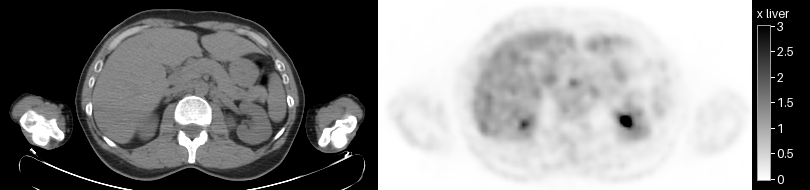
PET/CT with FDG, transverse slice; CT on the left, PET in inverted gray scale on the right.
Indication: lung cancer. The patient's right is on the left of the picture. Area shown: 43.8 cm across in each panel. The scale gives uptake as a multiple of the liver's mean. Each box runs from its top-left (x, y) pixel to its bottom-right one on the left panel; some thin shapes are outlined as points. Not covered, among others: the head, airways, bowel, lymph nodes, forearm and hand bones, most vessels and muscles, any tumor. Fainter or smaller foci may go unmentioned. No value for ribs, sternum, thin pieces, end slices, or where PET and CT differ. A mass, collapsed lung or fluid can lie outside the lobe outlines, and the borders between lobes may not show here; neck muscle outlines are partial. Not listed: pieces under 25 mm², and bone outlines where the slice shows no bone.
Abdomen.
Anatomy and uptake:
- Left kidney: (236, 102) to (271, 144); about 1.2 x liver
- Right kidney: (140, 120) to (156, 137)
- Liver: (93, 28) to (200, 142) and (201, 32) to (255, 60); here 1.0 times the whole liver's mean
- Pancreas: outline (199, 59) (212, 60) (221, 65) (232, 84) (243, 95) (228, 94) (209, 71) (201, 72) (195, 77) (182, 77) (181, 70) (187, 61); about 0.6 x liver
- Spleen: (268, 73) to (285, 121); about 0.5 x liver
- Stomach with its contents: (230, 58) to (258, 86); about 0.8 x liver
- Aorta: (194, 81) to (208, 95)
- IVC: (172, 82) to (185, 91)
- Left paraspinal muscles: (197, 140) to (249, 167); about 0.3 x liver
- Right paraspinal muscles: (131, 141) to (186, 166); about 0.3 x liver
- Left psoas muscle: (213, 106) to (226, 132)
- Right psoas muscle: (161, 106) to (172, 132)
- Left humerus: (320, 116) to (355, 145); about 0.1 x liver
- Right humerus: (21, 112) to (62, 139); about 0.2 x liver
- Vertebrae (parts of two levels): (175, 97) to (210, 125) and (178, 131) to (183, 138) and (200, 131) to (207, 140) and (180, 137) to (203, 162)
- Right ribs: (95, 61) to (101, 71) and (89, 78) to (93, 86) and (86, 103) to (90, 114) and (103, 137) to (114, 146)
- Left ribs: (276, 61) to (284, 70) and (283, 74) to (288, 82) and (287, 96) to (293, 106) and (275, 129) to (284, 138)
On PET there is increased uptake at (241, 115) to (254, 128), in or next to the left kidney (peak above the display maximum of 3 x liver). On PET there is increased uptake at (143, 121) to (149, 127), in or next to the right kidney (up to 2.6 x liver).